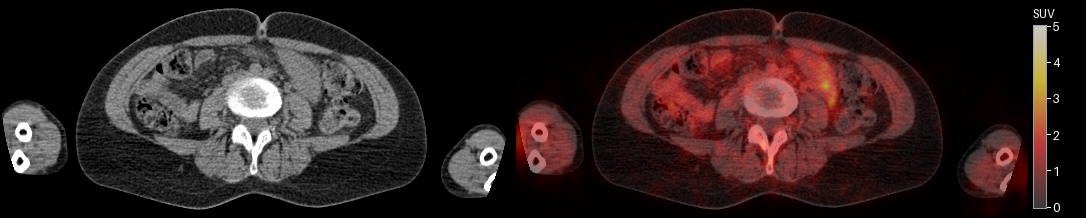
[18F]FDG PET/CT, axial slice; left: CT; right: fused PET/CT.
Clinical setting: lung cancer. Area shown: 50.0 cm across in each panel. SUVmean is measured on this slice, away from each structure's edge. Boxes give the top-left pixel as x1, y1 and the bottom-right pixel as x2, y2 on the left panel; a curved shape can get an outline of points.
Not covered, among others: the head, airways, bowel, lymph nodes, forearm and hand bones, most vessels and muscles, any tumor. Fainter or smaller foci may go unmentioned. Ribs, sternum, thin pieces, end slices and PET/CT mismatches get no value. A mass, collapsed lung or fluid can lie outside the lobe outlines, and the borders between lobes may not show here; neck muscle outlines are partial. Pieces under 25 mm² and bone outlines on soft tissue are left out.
The slice passes through the abdomen.
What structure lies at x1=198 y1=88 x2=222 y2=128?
Right psoas, SUVmean 0.9.
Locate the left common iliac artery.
At x1=263 y1=68 x2=273 y2=76.
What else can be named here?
Left deep back muscles: x1=261 y1=140 x2=308 y2=179; SUVmean 0.9
Vertebrae (parts of two levels): x1=229 y1=79 x2=279 y2=115 and x1=232 y1=126 x2=241 y2=141 and outline 241,128 247,130 253,148 263,131 270,133 270,141 255,154 254,173 250,167 253,155 251,150 241,142 236,142 237,133; SUVmean 1.7
Right deep back muscles: x1=197 y1=142 x2=245 y2=179; SUVmean 0.8
Left psoas: x1=286 y1=92 x2=310 y2=130; SUVmean 1.1
Right common iliac artery: x1=249 y1=63 x2=260 y2=73